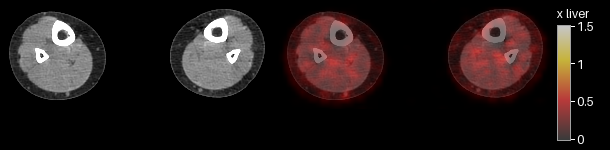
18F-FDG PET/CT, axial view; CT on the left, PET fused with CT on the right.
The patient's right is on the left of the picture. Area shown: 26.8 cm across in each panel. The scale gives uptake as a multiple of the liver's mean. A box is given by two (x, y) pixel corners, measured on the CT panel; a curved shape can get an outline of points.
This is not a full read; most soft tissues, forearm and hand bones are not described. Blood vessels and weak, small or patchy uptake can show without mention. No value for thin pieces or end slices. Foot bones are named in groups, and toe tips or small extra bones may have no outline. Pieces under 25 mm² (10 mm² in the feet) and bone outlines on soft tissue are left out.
Lower legs.
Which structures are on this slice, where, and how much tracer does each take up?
Structures:
Left fibula: (227, 49)-(239, 63)
Right fibula: (35, 48)-(48, 62)
Left tibia: (204, 18)-(227, 43); mean uptake 0.1 times the liver's
Right tibia: (52, 20)-(74, 46); mean uptake 0.1 times the liver's